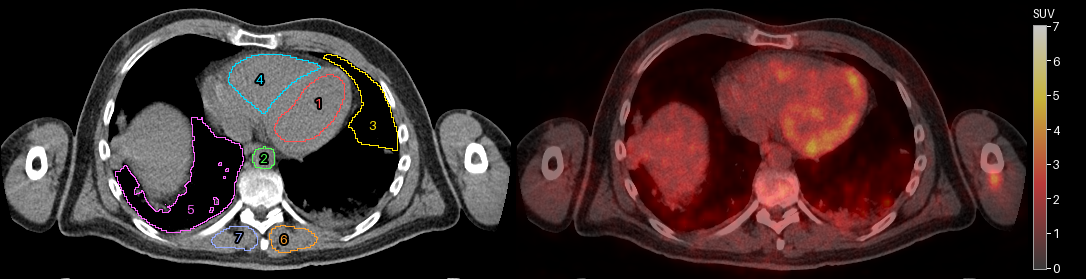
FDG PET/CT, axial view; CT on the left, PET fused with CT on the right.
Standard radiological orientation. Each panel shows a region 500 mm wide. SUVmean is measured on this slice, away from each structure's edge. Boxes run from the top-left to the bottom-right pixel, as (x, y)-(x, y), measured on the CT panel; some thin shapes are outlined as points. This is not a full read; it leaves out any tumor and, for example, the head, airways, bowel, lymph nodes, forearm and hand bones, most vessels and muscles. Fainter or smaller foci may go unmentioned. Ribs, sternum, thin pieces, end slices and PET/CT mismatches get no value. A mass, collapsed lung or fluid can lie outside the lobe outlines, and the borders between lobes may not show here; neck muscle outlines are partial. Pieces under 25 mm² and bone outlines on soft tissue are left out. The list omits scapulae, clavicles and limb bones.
Level of the lung bases and upper abdomen.
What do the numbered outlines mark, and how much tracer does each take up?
1: left ventricle, mean SUV 2.2
2: aorta, mean SUV 1.6
3: upper lobe of the left lung, mean SUV 0.4
4: right ventricle, mean SUV 1.7
5: lower lobe of the right lung, mean SUV 1.1
6: left paraspinal muscles, mean SUV 1.0
7: right paraspinal muscles, mean SUV 1.0
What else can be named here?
Liver: (117, 105)-(187, 191); mean SUV 2.1
Lower lobe of the left lung: (280, 128)-(397, 216); mean SUV 1.1
Middle lobe of the right lung: (109, 35)-(239, 138); mean SUV 0.5
Heart muscle: outline (321, 68) (340, 69) (350, 79) (351, 104) (347, 116) (336, 133) (319, 147) (300, 153) (284, 151) (271, 138) (266, 112) (292, 83); mean SUV 2.6
Right atrium: (203, 79)-(262, 135); mean SUV 1.5
IVC: (224, 129)-(251, 142)
Sternum: (233, 30)-(275, 47)
Vertebrae (parts of three levels): (240, 174)-(282, 207) and (243, 209)-(253, 216) and (268, 209)-(279, 216) and (241, 214)-(282, 232) and (261, 239)-(267, 248)
Right ribs: (121, 43)-(148, 71) and (104, 102)-(113, 124) and (100, 140)-(110, 159) and (109, 180)-(120, 199) and outline (240, 200) (241, 208) (224, 226) (201, 235) (201, 232) (219, 221) and (135, 220)-(166, 241)
Left ribs: (381, 82)-(394, 107) and (398, 125)-(407, 142) and (398, 156)-(408, 170) and (391, 177)-(402, 195) and (282, 200)-(304, 223) and (341, 212)-(379, 239)